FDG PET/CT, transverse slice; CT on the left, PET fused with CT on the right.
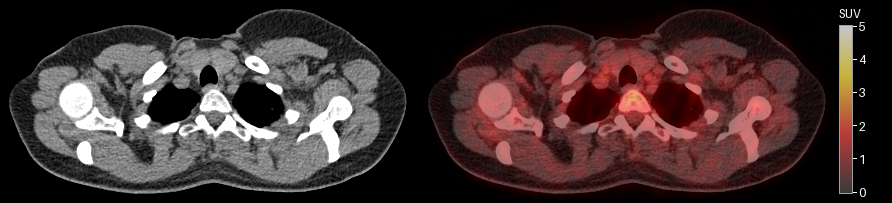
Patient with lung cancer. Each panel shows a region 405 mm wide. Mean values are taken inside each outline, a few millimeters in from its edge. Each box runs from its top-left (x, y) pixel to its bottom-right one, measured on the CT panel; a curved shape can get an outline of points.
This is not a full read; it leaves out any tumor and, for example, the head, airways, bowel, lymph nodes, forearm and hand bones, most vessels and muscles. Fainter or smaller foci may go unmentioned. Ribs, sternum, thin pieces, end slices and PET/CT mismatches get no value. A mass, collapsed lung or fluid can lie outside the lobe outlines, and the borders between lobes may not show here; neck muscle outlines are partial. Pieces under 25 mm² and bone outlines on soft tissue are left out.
The slice passes through the thoracic inlet.
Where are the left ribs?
At (266, 83) to (281, 93) and (286, 111) to (298, 122) and (232, 112) to (275, 136).
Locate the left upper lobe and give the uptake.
At (234, 83) to (281, 126); SUVmean 0.7.
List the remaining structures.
Vertebrae (parts of two levels): (200, 90) to (230, 112) and (196, 116) to (208, 126) and (219, 116) to (248, 139) and (179, 123) to (198, 135); SUVmean 2.2
Right scapula: (72, 106) to (122, 135) and (76, 141) to (92, 163); SUVmean 1.2
Right clavicle: (142, 62) to (165, 86); SUVmean 1.2
Right thyroid lobe: (192, 54) to (210, 75)
Right deep back muscles: (179, 133) to (207, 156); SUVmean 0.7
Left scapula: outline (335, 96) (345, 98) (351, 112) (333, 124) (339, 141) (339, 155) (329, 161) (327, 146) (319, 134) (313, 133) (303, 139) (299, 136) (310, 130) (309, 122) (324, 111); SUVmean 1.3
Left deep back muscles: (217, 134) to (245, 158); SUVmean 0.8
Left clavicle: (245, 56) to (268, 74)
Right humerus: (59, 82) to (93, 120); SUVmean 1.2
Right ribs: (143, 91) to (156, 101) and (136, 116) to (150, 127) and (162, 123) to (181, 132)
Right upper lobe: (149, 85) to (196, 122); SUVmean 0.6
Left thyroid lobe: (211, 54) to (234, 75); SUVmean 1.3